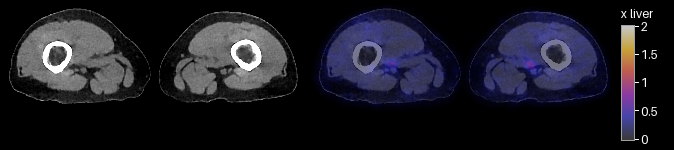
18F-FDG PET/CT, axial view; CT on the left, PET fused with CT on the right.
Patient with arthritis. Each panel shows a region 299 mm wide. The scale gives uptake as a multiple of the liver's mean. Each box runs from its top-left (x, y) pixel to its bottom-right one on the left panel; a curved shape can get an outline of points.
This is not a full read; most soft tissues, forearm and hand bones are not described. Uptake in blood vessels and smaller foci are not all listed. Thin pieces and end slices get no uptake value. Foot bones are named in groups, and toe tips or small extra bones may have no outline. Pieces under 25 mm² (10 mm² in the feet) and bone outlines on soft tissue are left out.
The slice passes through the thighs.
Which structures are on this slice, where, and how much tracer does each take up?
Structures:
- Left femur: (231, 38) to (261, 71); mean uptake 0.1 times the liver's
- Right femur: (42, 40) to (72, 72); mean uptake 0.1 times the liver's